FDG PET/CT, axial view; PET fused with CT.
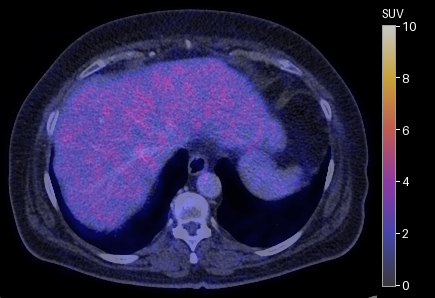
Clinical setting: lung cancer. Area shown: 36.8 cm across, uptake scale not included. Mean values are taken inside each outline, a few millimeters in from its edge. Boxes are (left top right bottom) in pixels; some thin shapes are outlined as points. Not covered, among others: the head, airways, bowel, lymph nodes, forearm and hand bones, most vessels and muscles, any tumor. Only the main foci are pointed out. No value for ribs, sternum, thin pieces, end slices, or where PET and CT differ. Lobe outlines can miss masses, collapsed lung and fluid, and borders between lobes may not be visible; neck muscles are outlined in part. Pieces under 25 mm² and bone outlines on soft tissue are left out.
Level of the lung bases and upper abdomen.
The liver is at (53 57 264 227), mean SUV 2.7. Lower lobe of the left lung (216 153 329 246): mean SUV 0.4. The lower lobe of the right lung is at outline 181,151 186,153 186,178 170,198 163,226 144,246 127,254 108,252 85,240 68,223 57,201 50,170 73,217 91,230 109,233 147,207 165,168, mean SUV 0.6. The spleen is at (242 164 300 197), mean SUV 1.9. Stomach with its contents, (242 119 283 164), mean SUV 2.0. The aorta is at (196 173 221 198), mean SUV 1.8. IVC at (159 134 187 158). Left paraspinal muscles, (199 241 240 269), mean SUV 0.9. The right paraspinal muscles are at (147 241 187 270), mean SUV 1.0. Vertebrae (parts of three levels): (175 193 205 211) and (199 223 208 232) and (172 226 185 232) and (172 232 210 249) and (191 253 196 261). The right ribs are at (81 61 104 77) and (47 113 56 133) and (45 174 58 209) and (101 255 137 263). Left ribs at (281 61 300 73) and (321 101 330 120) and (324 161 332 189) and (210 219 215 227) and (256 233 300 255).